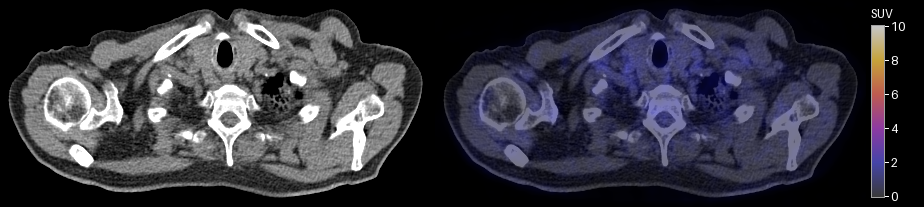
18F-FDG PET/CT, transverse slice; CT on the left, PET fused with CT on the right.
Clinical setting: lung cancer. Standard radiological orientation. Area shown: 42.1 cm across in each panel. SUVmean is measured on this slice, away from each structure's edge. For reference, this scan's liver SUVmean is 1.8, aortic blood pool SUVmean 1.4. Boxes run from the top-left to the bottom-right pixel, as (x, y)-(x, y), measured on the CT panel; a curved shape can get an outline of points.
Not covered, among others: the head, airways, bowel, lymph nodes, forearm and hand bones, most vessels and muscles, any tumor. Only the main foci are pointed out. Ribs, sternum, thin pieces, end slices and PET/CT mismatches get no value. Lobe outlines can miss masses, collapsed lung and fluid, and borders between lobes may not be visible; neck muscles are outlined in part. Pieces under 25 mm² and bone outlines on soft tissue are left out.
Level of the thoracic inlet.
Anatomy and uptake:
- Left upper lobe: (265, 76)-(281, 96)
- Left thyroid lobe: (237, 44)-(253, 74); SUVmean 1.1, below the liver
- Right thyroid lobe: (198, 49)-(213, 81); SUVmean 1.0, below the liver
- Left deep back muscles: (235, 134)-(263, 159); SUVmean 0.6
- Right deep back muscles: (193, 132)-(223, 158); SUVmean 0.6
- Left clavicle: (246, 24)-(279, 48); SUVmean 0.7
- Right clavicle: outline (205, 22) (209, 25) (207, 31) (193, 37) (166, 57) (154, 61) (156, 53) (168, 41); SUVmean 0.7
- Right humerus: (44, 77)-(92, 131); SUVmean 0.4
- Left scapula: outline (369, 95) (383, 103) (383, 112) (364, 124) (361, 167) (353, 169) (352, 135) (343, 132) (333, 136) (337, 131) (336, 122); SUVmean 0.6
- Right scapula: (76, 90)-(122, 129) and (68, 145)-(92, 166); SUVmean 0.7
- Vertebrae (parts of three levels): (213, 85)-(246, 96) and outline (217, 100) (243, 102) (251, 123) (231, 145) (231, 164) (227, 161) (224, 141) (207, 121) (212, 117) and (195, 131)-(204, 140) and (256, 134)-(263, 139); SUVmean 0.9
- Right ribs: (158, 80)-(171, 93) and (202, 96)-(210, 105) and (149, 108)-(166, 121) and (182, 131)-(193, 138)
- Left ribs: (290, 72)-(305, 85) and (249, 98)-(257, 108) and (299, 106)-(317, 122)